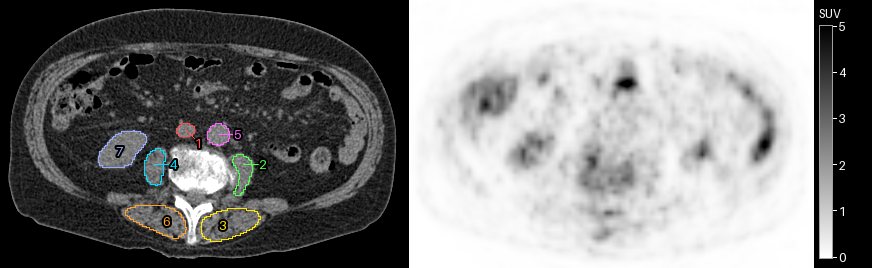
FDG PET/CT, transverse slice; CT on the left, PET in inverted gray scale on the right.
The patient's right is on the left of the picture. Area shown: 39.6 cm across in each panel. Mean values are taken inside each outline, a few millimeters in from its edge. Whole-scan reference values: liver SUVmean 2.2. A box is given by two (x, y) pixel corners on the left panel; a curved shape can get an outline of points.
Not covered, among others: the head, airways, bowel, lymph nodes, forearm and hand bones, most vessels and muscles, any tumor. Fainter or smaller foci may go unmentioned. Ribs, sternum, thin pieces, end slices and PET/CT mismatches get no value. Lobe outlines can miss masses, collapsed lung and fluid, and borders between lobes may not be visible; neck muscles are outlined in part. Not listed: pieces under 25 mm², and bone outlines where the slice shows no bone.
Abdominal level.
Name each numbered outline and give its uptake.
1: IVC
2: left psoas muscle, mean SUV 1.1
3: left paraspinal muscles, mean SUV 0.8
4: right psoas muscle, mean SUV 0.9
5: aorta, mean SUV 1.0, below the liver
6: right paraspinal muscles, mean SUV 0.6
7: right kidney, mean SUV 2.2, similar to the liver
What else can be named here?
Vertebra: (168, 148)-(227, 194) and outline (176, 199) (186, 202) (193, 210) (200, 205) (209, 204) (212, 207) (196, 221) (193, 228) (195, 240) (192, 243) (187, 241) (188, 221) (184, 211) (174, 206); mean SUV 2.2
There is increased uptake outside the named organs at (209, 79)-(224, 87), (351, 138)-(360, 150) and (74, 101)-(78, 107) (brightest of these: peak above the display maximum of SUV 5).